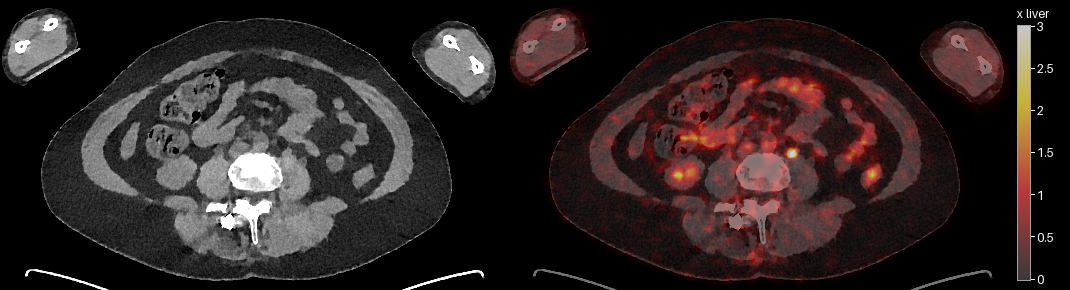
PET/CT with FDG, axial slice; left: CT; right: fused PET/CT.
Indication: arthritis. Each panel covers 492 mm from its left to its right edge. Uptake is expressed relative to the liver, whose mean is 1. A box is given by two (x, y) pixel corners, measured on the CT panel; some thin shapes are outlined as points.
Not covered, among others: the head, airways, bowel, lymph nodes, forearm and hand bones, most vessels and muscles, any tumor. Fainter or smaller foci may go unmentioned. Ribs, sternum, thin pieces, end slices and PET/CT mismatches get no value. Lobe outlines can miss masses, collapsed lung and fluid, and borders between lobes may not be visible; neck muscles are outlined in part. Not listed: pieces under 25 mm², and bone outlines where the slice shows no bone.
Abdominal level.
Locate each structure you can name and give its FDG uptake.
| Structure | Location | Uptake |
|---|---|---|
| right kidney | (156, 156)-(194, 187) | mean uptake 1.2 times the liver's |
| liver | (121, 124)-(137, 158) | - |
| aorta | (252, 135)-(268, 150) | - |
| inferior vena cava | (230, 142)-(248, 155) | - |
| left deep back muscles | (261, 211)-(328, 253) | mean uptake 0.2 times the liver's |
| right deep back muscles | (177, 216)-(248, 258) | mean uptake 0.2 times the liver's |
| left psoas | (283, 157)-(308, 199) | mean uptake 0.2 times the liver's |
| right psoas | (197, 157)-(228, 198) | mean uptake 0.2 times the liver's |
| vertebra | (229, 152)-(282, 191) and outline (237, 199) (245, 200) (252, 206) (260, 202) (270, 203) (267, 212) (261, 212) (257, 216) (256, 242) (252, 241) (248, 217) (232, 212) (229, 208) (237, 205) and (206, 202)-(227, 212) | mean uptake 0.4 times the liver's |
There is also increased uptake at (279, 149)-(287, 157) (peak above 3 times the liver's mean, the top of the scale), outside the named organs.